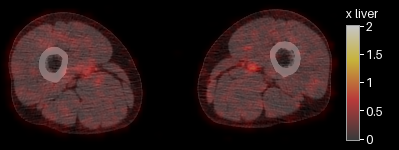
PET/CT with FDG, axial slice; PET fused with CT.
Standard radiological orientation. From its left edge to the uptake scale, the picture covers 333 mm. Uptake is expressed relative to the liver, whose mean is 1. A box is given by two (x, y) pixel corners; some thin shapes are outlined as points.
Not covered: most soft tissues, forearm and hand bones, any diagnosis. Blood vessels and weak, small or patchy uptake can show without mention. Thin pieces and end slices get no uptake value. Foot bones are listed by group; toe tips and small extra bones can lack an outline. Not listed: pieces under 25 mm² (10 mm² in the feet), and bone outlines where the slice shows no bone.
Thighs.
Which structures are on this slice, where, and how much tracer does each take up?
Left femur, (270, 41)-(300, 77), mean uptake 0.1 times the liver's. Right femur (39, 46)-(67, 82): mean uptake 0.1 times the liver's.